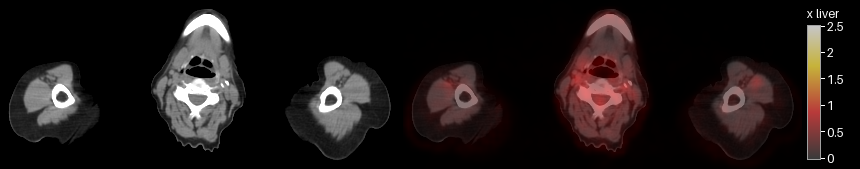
FDG PET/CT, axial view; CT on the left, PET fused with CT on the right.
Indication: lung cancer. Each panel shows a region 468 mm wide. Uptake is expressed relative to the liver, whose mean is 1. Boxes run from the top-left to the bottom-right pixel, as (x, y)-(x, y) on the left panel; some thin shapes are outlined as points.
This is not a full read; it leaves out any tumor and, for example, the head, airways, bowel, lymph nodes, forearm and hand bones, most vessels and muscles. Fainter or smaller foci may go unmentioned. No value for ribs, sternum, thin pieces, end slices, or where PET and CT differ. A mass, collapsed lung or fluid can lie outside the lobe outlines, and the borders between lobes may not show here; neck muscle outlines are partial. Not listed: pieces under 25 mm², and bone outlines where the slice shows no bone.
Level of the middle cervical spine.
[{"structure": "left humerus", "location": "(319, 86)-(341, 111)", "uptake": "mean uptake 0.2 times the liver's"}, {"structure": "right humerus", "location": "(52, 84)-(72, 107)", "uptake": "mean uptake 0.2 times the liver's"}, {"structure": "cervical vertebrae (parts of two levels)", "location": "(194, 79)-(204, 84) and (175, 81)-(218, 118)"}]